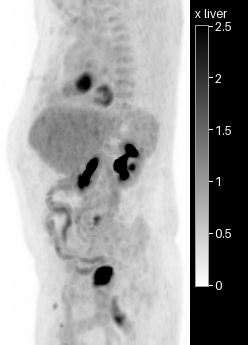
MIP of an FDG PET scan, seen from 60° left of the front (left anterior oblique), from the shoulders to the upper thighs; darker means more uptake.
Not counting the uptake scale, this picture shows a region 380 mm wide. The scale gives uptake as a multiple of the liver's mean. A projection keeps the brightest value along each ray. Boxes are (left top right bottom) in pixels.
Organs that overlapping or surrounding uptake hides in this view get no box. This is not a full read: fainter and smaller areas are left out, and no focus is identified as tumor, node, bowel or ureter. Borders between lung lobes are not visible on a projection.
The liver is at (26 104 117 178), projected value about 1.1 x the liver's mean. The spleen is at (119 105 160 165), projected value about 0.8 x the liver's mean. The left kidney is at (109 132 146 193), peak over 2.5 x liver, where the scale ends. Right kidney, (69 152 107 198), peak over 2.5 x liver, where the scale ends. The urinary bladder is at (81 264 116 298), peak over 2.5 x liver, where the scale ends.
There is a focus of increased uptake in the chest, right of the midline (peak over 2.5 x liver, where the scale ends), at (73 72 94 93).
Further increased uptake at (114 317 121 323) (peak uptake 2.3 times the liver's mean) lies outside the named organs, though on this projection it may overlap them.